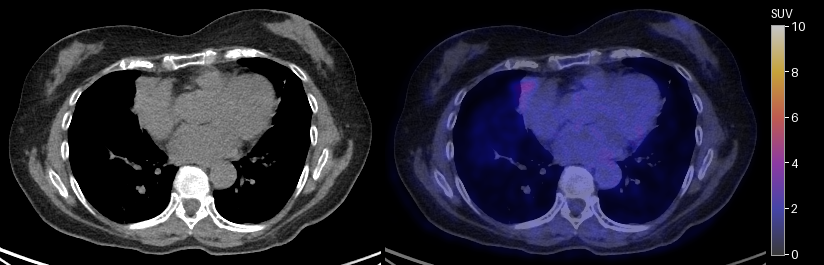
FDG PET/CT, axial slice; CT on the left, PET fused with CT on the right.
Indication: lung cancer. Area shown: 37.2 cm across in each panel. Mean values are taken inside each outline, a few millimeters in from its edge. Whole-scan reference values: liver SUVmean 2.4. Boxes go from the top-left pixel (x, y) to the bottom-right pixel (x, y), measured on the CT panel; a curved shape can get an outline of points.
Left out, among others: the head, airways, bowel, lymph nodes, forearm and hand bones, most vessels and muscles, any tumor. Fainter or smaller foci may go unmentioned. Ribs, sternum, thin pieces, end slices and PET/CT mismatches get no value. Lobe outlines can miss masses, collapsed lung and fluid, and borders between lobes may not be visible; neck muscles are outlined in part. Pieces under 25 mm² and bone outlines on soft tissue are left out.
The slice passes through the chest.
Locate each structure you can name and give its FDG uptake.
Left lower lobe at (213, 125) to (309, 224). The right lower lobe is at (69, 115) to (177, 222). Right middle lobe at (72, 71) to (140, 131). Left upper lobe outline (242, 58) (274, 61) (300, 80) (311, 108) (309, 140) (298, 130) (292, 131) (289, 125) (278, 124) (272, 128) (281, 95) (266, 74) (239, 62): SUVmean about 0.5, well below the liver. Myocardium outline (244, 74) (258, 74) (268, 80) (274, 91) (274, 108) (262, 134) (241, 145) (238, 141) (261, 116) (264, 103) (261, 88) (252, 81) (241, 82) (222, 108) (213, 106) (211, 99) (230, 80): SUVmean about 1.8, below the liver. The left atrium is at (169, 124) to (236, 161), SUVmean about 1.9, below the liver. Right atrium (137, 84) to (175, 139): SUVmean about 1.7, below the liver. Left ventricle, (206, 82) to (263, 141), SUVmean about 1.8, below the liver. Right ventricle (187, 69) to (233, 98): SUVmean about 1.6, below the liver. Aorta (210, 161) to (237, 188) and (175, 95) to (200, 120): SUVmean about 1.9, below the liver. The left deep back muscles are at (195, 221) to (232, 241), SUVmean about 1.4. Right deep back muscles (153, 218) to (185, 236): SUVmean about 1.2. Left scapula: (313, 150) to (327, 179). Right scapula: (49, 171) to (67, 196). The sternum is at (169, 53) to (205, 68). Vertebrae (parts of two levels) at (178, 168) to (208, 214) and (177, 205) to (183, 212) and (176, 212) to (205, 227). Right ribs at (105, 61) to (124, 71) and (69, 91) to (80, 105) and (62, 114) to (70, 130) and (61, 142) to (68, 160) and (71, 179) to (94, 214) and outline (172, 194) (176, 198) (176, 205) (168, 217) (144, 227) (131, 226) (160, 215) (169, 205). Left ribs at (247, 50) to (265, 56) and (292, 66) to (306, 80) and (309, 96) to (317, 113) and (310, 127) to (316, 145) and (295, 167) to (307, 196) and outline (211, 197) (215, 210) (225, 220) (236, 225) (260, 228) (238, 231) (218, 225) (207, 208) (207, 202).